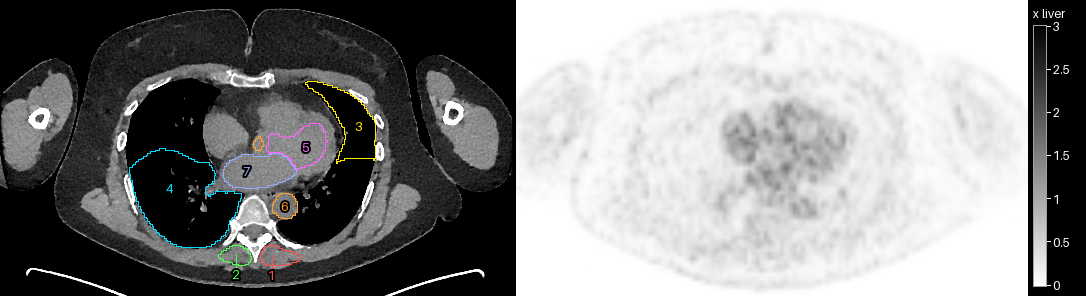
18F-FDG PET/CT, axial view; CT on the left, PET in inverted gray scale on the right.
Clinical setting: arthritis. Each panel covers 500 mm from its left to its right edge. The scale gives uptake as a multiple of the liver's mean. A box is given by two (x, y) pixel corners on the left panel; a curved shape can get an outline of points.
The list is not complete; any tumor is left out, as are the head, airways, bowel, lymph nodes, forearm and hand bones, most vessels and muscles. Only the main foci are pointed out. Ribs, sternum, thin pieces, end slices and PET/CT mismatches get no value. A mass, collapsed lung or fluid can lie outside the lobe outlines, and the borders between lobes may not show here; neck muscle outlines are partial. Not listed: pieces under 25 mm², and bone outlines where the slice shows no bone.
Chest.
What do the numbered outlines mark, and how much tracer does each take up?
1: left deep back muscles, mean uptake 0.4 times the liver's
2: right deep back muscles, mean uptake 0.4 times the liver's
3: left upper lobe, mean uptake 0.2 times the liver's
4: right lower lobe, mean uptake 0.3 times the liver's
5: left ventricle, mean uptake 1.0 times the liver's
6: aorta, mean uptake 0.9 times the liver's
7: left atrium, mean uptake 0.9 times the liver's
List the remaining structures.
Left lower lobe: (278, 159)-(374, 244); mean uptake 0.3 times the liver's
Right middle lobe: (126, 79)-(218, 166); mean uptake 0.2 times the liver's
Myocardium: outline (306, 111) (327, 114) (337, 128) (336, 156) (325, 170) (311, 176) (298, 175) (297, 171) (313, 165) (323, 156) (328, 142) (323, 126) (319, 122) (309, 122) (288, 136) (271, 132) (271, 129); mean uptake 0.6 times the liver's
Right atrium: (201, 111)-(250, 158); mean uptake 1.0 times the liver's
Right ventricle: (248, 99)-(307, 130); mean uptake 0.9 times the liver's
Left humerus: (444, 101)-(464, 124); mean uptake 0.2 times the liver's
Right humerus: (27, 107)-(49, 129); mean uptake 0.2 times the liver's
Sternum: (230, 73)-(266, 86)
Vertebrae (parts of two levels): (235, 196)-(271, 229) and (261, 233)-(271, 237) and (237, 237)-(271, 261); mean uptake 0.6 times the liver's
Right ribs: (147, 80)-(166, 88) and (124, 100)-(137, 115) and (117, 133)-(126, 150) and (124, 174)-(136, 212) and (219, 220)-(237, 246)
Left ribs: (349, 89)-(367, 102) and (374, 114)-(382, 127) and (375, 142)-(384, 159) and (358, 182)-(373, 218) and (270, 222)-(311, 249)